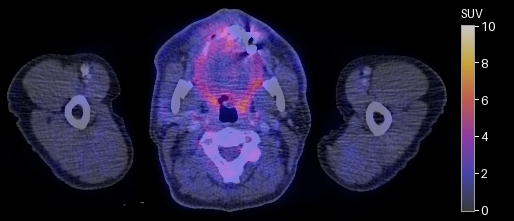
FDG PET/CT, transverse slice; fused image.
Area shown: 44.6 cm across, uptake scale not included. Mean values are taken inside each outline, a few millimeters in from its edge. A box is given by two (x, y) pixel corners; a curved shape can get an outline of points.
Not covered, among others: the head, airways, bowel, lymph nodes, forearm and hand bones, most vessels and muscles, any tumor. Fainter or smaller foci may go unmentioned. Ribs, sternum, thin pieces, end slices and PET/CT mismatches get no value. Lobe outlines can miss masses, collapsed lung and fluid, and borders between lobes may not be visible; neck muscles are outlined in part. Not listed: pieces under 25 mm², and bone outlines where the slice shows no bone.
Level of the upper cervical spine.
| Structure | Location | Uptake |
|---|---|---|
| left humerus | (366, 102)-(390, 135) | SUVmean 0.7 |
| right humerus | (65, 94)-(89, 128) | SUVmean 0.8 |
| cervical vertebra | (202, 128)-(259, 183) | SUVmean 2.4 |
There is a focus of increased uptake at the level of the upper neck, right of the midline, in front of the spine (peak SUV 5.9 in this picture), at (197, 73)-(219, 108). There is a focus of increased uptake at the level of the upper neck, left of the midline, in front of the spine (peak SUV 5.8 in this picture), at (223, 76)-(261, 114). A focus of increased uptake lies at the level of the upper neck, over 4 cm in front of the spine, near the midline, at (219, 28)-(234, 50); peak SUV 4.9 in this picture. Focal uptake at the level of the upper neck, over 4 cm in front of the spine, at (197, 57)-(203, 66): peak SUV 4.6 in this picture.